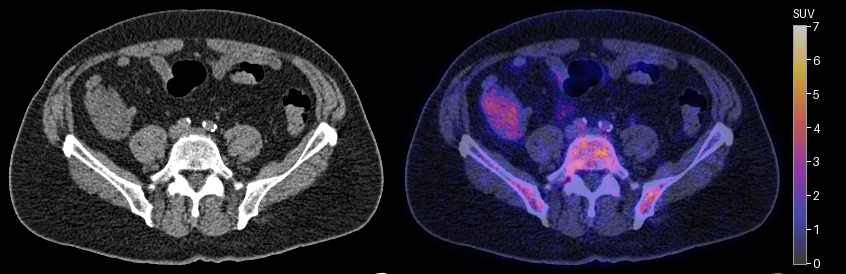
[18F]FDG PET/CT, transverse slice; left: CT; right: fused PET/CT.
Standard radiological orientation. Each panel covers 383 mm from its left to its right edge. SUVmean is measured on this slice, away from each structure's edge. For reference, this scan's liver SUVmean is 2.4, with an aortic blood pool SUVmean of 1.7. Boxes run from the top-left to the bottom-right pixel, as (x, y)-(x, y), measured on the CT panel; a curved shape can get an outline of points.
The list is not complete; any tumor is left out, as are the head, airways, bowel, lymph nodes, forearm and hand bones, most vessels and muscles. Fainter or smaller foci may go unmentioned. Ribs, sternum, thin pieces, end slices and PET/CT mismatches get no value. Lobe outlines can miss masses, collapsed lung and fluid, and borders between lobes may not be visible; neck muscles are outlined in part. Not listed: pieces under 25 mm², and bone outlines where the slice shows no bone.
Pelvic level.
| Structure | Location | Uptake |
|---|---|---|
| left common iliac artery | (203, 121)-(217, 131) | - |
| right common iliac artery | (176, 118)-(189, 128) | - |
| left common iliac vein | (183, 127)-(205, 135) | - |
| right common iliac vein | (169, 125)-(180, 138) | - |
| left deep back muscles | (203, 198)-(234, 234) | SUVmean 0.7 |
| right deep back muscles | (155, 193)-(189, 234) | SUVmean 0.8 |
| left gluteus medius | outline (324, 147) (329, 150) (325, 171) (299, 194) (264, 208) (264, 196) | SUVmean 0.6 |
| right gluteus medius | outline (69, 158) (77, 159) (102, 176) (125, 198) (125, 205) (115, 205) (83, 188) (67, 169) | SUVmean 0.8 |
| left psoas | (227, 125)-(260, 158) | SUVmean 0.8 |
| left iliacus | outline (312, 129) (305, 148) (288, 168) (263, 177) (258, 175) (261, 167) (282, 158) | SUVmean 0.8 |
| right psoas | (130, 125)-(166, 163) | SUVmean 0.9 |
| right iliacus | outline (92, 150) (108, 156) (116, 164) (128, 170) (132, 177) (123, 177) (107, 168) (93, 154) | - |
| left ilium | outline (321, 122) (334, 129) (336, 143) (324, 144) (267, 189) (257, 204) (257, 214) (238, 229) (238, 209) (246, 197) (247, 185) (285, 173) (298, 160) | SUVmean 2.2 |
| right ilium | outline (67, 135) (74, 136) (90, 155) (116, 176) (140, 185) (143, 197) (152, 206) (151, 226) (142, 215) (132, 211) (126, 196) (114, 184) (75, 155) (66, 155) (63, 144) | SUVmean 2.0 |
| sacrum | (235, 182)-(242, 189) | - |
| vertebra | outline (190, 136) (209, 138) (220, 160) (231, 172) (231, 177) (224, 177) (212, 168) (180, 168) (175, 172) (195, 193) (204, 188) (207, 179) (214, 182) (219, 194) (201, 195) (195, 215) (192, 214) (193, 199) (189, 195) (172, 194) (176, 184) (174, 175) (166, 180) (152, 178) (166, 166) (173, 145) | SUVmean 3.1 |